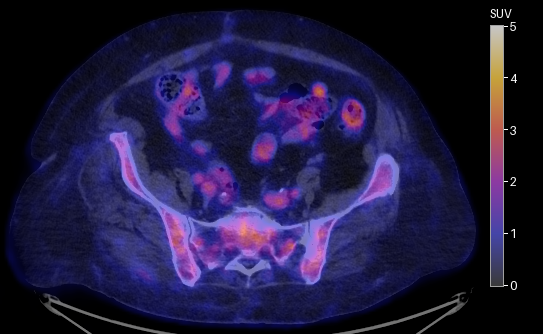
[18F]FDG PET/CT, axial slice; fused image.
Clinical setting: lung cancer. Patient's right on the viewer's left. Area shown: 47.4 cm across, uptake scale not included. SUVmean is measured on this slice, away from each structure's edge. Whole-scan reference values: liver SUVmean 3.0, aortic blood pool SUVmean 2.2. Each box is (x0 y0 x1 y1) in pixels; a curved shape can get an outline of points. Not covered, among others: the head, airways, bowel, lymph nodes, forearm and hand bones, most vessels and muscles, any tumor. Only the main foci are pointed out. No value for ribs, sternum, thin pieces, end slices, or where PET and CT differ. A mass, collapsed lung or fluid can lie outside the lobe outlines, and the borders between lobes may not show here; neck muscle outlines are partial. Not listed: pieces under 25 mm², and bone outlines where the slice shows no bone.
Pelvis.
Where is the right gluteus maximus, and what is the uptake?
At (101 229 171 281); SUVmean 0.7.
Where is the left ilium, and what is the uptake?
Outline 383,153 390,155 397,166 397,181 392,194 353,208 333,224 319,278 314,283 306,283 300,266 310,246 310,221 342,210 356,200 367,189 377,159; SUVmean 1.8.
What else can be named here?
Right deep back muscles: (211 271 241 289); SUVmean 0.8
Right gluteus minimus: outline 106,150 114,153 123,182 141,201 128,197 114,185 104,158; SUVmean 0.7
Left iliac vein: (264 192 288 208); SUVmean 2.2, below the liver
Right iliac artery: (192 173 203 183)
Right ilium: outline 120,132 126,133 142,183 189,220 187,246 199,269 191,286 183,283 175,270 160,214 123,180 120,156 110,140 112,133; SUVmean 1.9
Left psoas: (294 168 319 200); SUVmean 0.5
Sacrum: (189 207 309 278); SUVmean 1.7
Right iliopsoas: (134 152 195 210); SUVmean 0.5
Right gluteus medius: outline 95,172 120,196 157,221 165,234 167,250 158,248 132,227 104,222 93,216 88,184; SUVmean 0.6
Right iliac vein: (201 182 215 198)
Left iliac artery: (291 190 297 197)
Left iliacus: outline 369,164 373,168 372,176 361,195 329,213 316,213 327,196 355,184; SUVmean 0.5
Left gluteus maximus: (329 248 368 275); SUVmean 0.5
Left gluteus medius: (330 197 395 255); SUVmean 0.7
Left deep back muscles: (255 271 289 288); SUVmean 0.8